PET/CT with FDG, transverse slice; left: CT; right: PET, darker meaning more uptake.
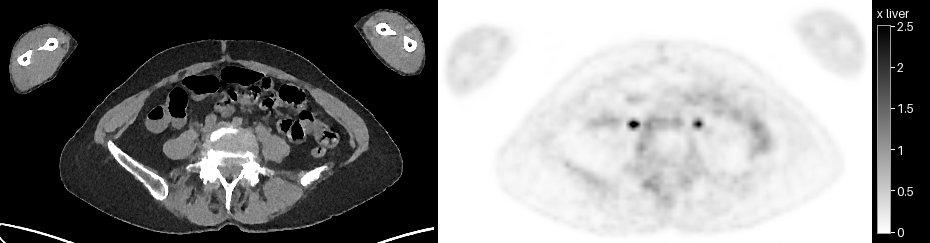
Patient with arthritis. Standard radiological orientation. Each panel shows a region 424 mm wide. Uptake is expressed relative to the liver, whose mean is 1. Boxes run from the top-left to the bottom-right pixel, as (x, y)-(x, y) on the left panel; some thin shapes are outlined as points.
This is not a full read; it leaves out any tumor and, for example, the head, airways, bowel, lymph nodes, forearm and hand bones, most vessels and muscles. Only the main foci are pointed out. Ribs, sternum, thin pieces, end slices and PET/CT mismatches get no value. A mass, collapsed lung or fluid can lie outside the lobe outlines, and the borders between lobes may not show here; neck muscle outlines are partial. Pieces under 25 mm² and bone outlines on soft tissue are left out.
Level of the iliac crests.
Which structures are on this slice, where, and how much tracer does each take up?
Left common iliac artery: (233, 116)-(243, 125). The right iliac artery is at (205, 113)-(217, 125). The left iliac vein is at (218, 121)-(227, 126). Right common iliac vein: (201, 124)-(212, 134). The left deep back muscles are at (236, 179)-(297, 222), mean uptake 0.2 times the liver's. Right deep back muscles (170, 181)-(223, 223): mean uptake 0.3 times the liver's. The left psoas is at (256, 127)-(287, 160), mean uptake 0.2 times the liver's. Right psoas, (165, 129)-(198, 158), mean uptake 0.2 times the liver's. Left ilium: (298, 161)-(331, 188). Right ilium outline (108, 138) (120, 151) (165, 181) (167, 200) (157, 202) (148, 187) (117, 162) (106, 147): mean uptake 0.5 times the liver's. Vertebra, outline (209, 148) (251, 149) (257, 162) (274, 174) (260, 176) (253, 183) (248, 177) (243, 177) (231, 194) (228, 210) (225, 191) (216, 177) (203, 182) (198, 174) (186, 170) (188, 164) (198, 163), mean uptake 0.5 times the liver's.
There is also increased uptake at (192, 121)-(199, 127) (peak above 2.5 times the liver's mean, the top of the scale), outside the named organs.